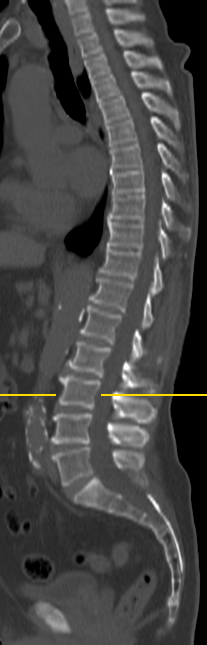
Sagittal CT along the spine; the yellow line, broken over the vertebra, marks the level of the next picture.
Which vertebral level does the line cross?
The slice is at L3.
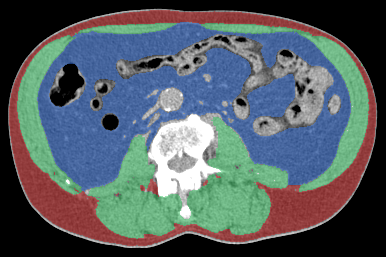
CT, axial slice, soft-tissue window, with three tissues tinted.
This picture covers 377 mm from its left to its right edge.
Body composition at L3:
Red: subcutaneous fat, 125 cm²
Green: skeletal muscle, 182 cm²
Blue: visceral fat, 244 cm²